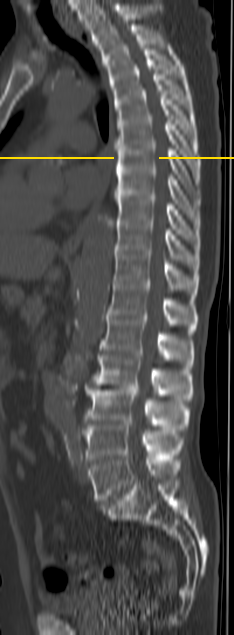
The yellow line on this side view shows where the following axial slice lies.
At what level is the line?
Level: T7.
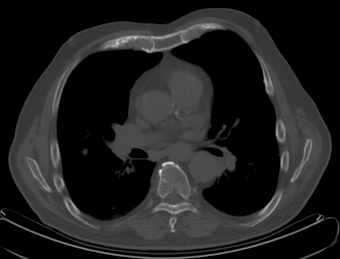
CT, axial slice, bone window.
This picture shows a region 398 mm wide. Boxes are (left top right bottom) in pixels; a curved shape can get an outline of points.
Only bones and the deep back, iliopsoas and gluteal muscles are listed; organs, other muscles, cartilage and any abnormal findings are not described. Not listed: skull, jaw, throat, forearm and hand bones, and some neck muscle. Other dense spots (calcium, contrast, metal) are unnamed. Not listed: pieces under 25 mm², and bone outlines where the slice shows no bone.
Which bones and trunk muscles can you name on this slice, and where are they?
[{"structure": "part of T6", "location": "(169 217 176 231)"}, {"structure": "T7", "location": "(158 162 190 198) and (153 203 197 214)"}, {"structure": "left rib 4", "location": "outline 258,55 263,60 268,72 273,88 272,95 268,94 266,91 264,74"}, {"structure": "left rib 5", "location": "(276 121 284 142)"}, {"structure": "left rib 6", "location": "(280 152 288 171)"}, {"structure": "left rib 7", "location": "outline 278,191 282,193 280,199 267,216 254,225 242,225 255,221 257,214"}, {"structure": "right rib 4", "location": "outline 75,62 64,81 57,109 53,114 53,101 60,78 68,67"}, {"structure": "right rib 5", "location": "(51 142 59 167)"}, {"structure": "right rib 6", "location": "(54 177 64 192)"}, {"structure": "right rib 7", "location": "(64 198 92 226)"}, {"structure": "sternum", "location": "(149 30 184 51)"}, {"structure": "left scapula", "location": "outline 307,139 310,139 312,142 309,156 297,177 291,181 295,170 302,160 303,149"}, {"structure": "right scapula", "location": "outline 27,157 36,162 42,177 50,189 49,191 32,174 27,163"}, {"structure": "left paraspinal muscles", "location": "(178 214 214 233)"}, {"structure": "right paraspinal muscles", "location": "(135 213 167 233)"}]